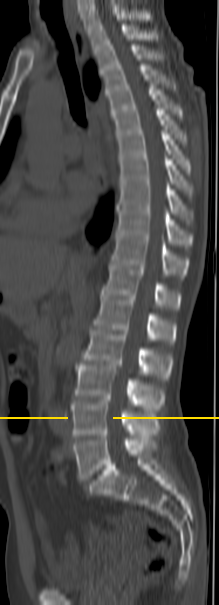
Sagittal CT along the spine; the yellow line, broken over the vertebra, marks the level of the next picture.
The line runs through the body of L4.
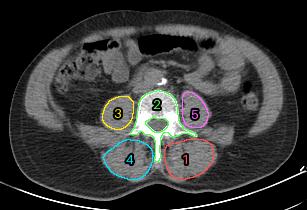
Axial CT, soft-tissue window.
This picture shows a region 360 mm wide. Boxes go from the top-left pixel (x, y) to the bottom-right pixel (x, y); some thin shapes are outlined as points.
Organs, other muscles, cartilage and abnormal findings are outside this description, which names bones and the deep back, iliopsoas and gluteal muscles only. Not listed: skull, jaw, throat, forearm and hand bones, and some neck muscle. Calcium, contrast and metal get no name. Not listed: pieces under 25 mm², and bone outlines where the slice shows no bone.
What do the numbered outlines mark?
1: left paraspinal muscles
2: L4
3: right psoas muscle
4: right paraspinal muscles
5: left psoas muscle